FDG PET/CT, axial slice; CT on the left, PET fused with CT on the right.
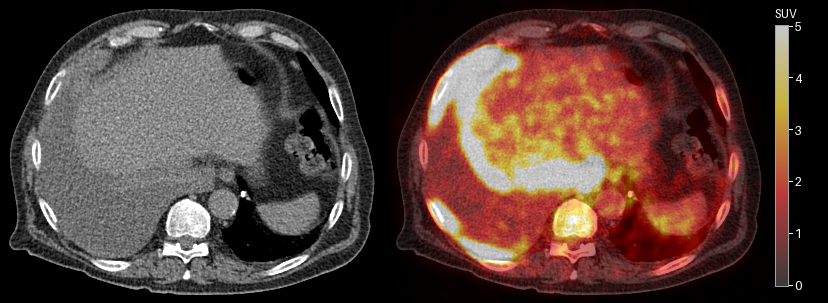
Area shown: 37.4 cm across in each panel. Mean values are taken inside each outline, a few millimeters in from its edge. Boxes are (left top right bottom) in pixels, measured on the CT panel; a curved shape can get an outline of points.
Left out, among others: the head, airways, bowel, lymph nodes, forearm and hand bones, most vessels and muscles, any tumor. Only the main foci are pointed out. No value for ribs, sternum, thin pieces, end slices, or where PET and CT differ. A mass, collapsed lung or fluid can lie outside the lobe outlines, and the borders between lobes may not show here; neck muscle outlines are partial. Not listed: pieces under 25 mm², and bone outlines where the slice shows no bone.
Lower chest and upper abdomen.
| Structure | Location | Uptake |
|---|---|---|
| liver | (71 45 268 181) | SUVmean 2.2 outside the focus |
| left lower lobe | (222 197 314 263) | SUVmean 1.3, below the liver |
| left upper lobe | outline 299,53 305,56 324,82 336,121 312,89 | - |
| spleen | (266 184 318 237) | SUVmean 2.1, similar to the liver |
| stomach | (249 157 265 181) and (231 63 253 89) | - |
| aorta | (208 188 237 218) | SUVmean 2.0, similar to the liver |
| inferior vena cava | (175 159 190 169) | - |
| left deep back muscles | (192 259 242 281) | SUVmean 0.9 |
| right deep back muscles | (137 257 181 278) | SUVmean 1.1 |
| vertebrae (parts of two levels) | (166 199 209 237) and (158 245 208 261) and (183 272 188 278) | - |
| right ribs | (46 70 64 101) and (32 140 39 166) and (38 199 54 229) and (92 259 129 270) | - |
| left ribs | (329 87 342 119) and (342 153 351 178) and (331 200 342 226) and (268 254 308 273) | - |
Increased uptake at the edge of the liver covers (42 45 218 194) (peak above SUV 5, the top of the scale). Focal uptake in the lower chest or upper abdomen, right of the midline, next to a right rib, at (71 237 126 262): peak above SUV 5, the top of the scale. Focal uptake in the lower chest or upper abdomen, right of the midline, next to a right rib, at (44 201 71 233): peak above SUV 5, the top of the scale. A focus of increased uptake lies in the spine, at (174 210 202 234); peak above SUV 5, the top of the scale.